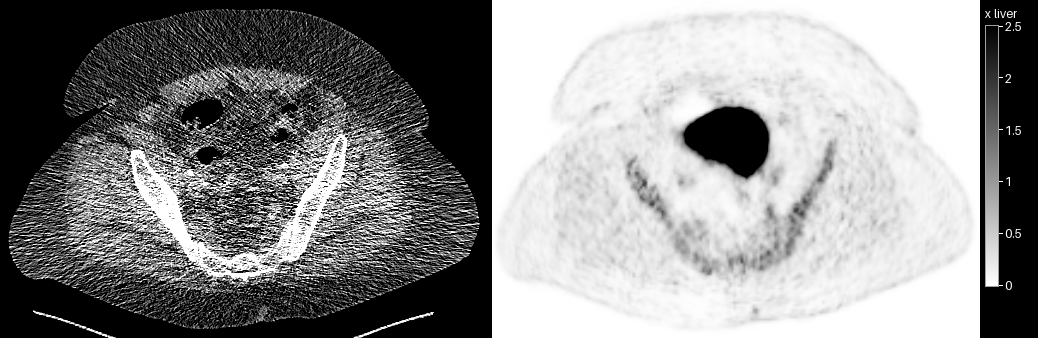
FDG PET/CT, axial slice; left: CT; right: PET, darker meaning more uptake.
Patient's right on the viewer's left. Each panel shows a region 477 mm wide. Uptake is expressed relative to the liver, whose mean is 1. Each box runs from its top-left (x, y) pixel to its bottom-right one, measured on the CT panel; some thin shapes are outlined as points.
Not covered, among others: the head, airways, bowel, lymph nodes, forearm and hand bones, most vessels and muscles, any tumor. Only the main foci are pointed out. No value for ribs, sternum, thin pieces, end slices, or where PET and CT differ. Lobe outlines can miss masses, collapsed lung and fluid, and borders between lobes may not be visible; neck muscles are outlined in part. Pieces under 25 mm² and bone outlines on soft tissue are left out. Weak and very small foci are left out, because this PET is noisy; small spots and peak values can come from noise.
The slice passes through the pelvis.
The left iliac artery is at (278, 163) to (288, 169). Right external iliac artery: (186, 167) to (192, 176). Left external iliac vein: (270, 170) to (288, 186). Right iliac vein: (189, 174) to (202, 193). Left gluteus maximus (301, 215) to (405, 274): about 0.3 x liver. Right gluteus maximus, outline (76, 215) (92, 226) (123, 232) (188, 264) (196, 269) (202, 285) (199, 288) (183, 287) (162, 277) (127, 270) (90, 256) (76, 245) (70, 234) (70, 223), about 0.3 x liver. The left gluteus medius is at (326, 135) to (400, 226), about 0.3 x liver. The right gluteus medius is at (69, 150) to (123, 223), about 0.3 x liver. Left gluteus minimus (337, 133) to (370, 193): about 0.3 x liver. The right gluteus minimus is at outline (112, 147) (122, 152) (126, 177) (152, 217) (127, 205) (110, 186) (106, 155), about 0.2 x liver. The left iliopsoas muscle is at (289, 115) to (342, 186), about 0.2 x liver. Right iliopsoas muscle (126, 129) to (182, 185): about 0.2 x liver. Left iliac bone outline (340, 134) (346, 141) (340, 179) (325, 201) (303, 251) (298, 258) (290, 260) (290, 226) (301, 196): about 1.0 x liver. The right iliac bone is at outline (136, 149) (174, 190) (186, 232) (197, 243) (192, 257) (184, 252) (180, 242) (140, 195) (130, 159), about 0.9 x liver. Sacrum outline (288, 225) (288, 258) (279, 263) (276, 271) (245, 279) (225, 274) (214, 276) (196, 258) (200, 243) (211, 253) (228, 260) (240, 254) (265, 255) (278, 245): about 0.9 x liver.
Further areas of uptake in the abdomen or pelvis: (191, 107) to (276, 177); peak above the display maximum of 2.5 x liver.